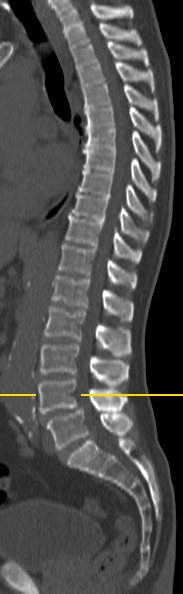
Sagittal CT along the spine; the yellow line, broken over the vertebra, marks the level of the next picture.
The slice is at L4.
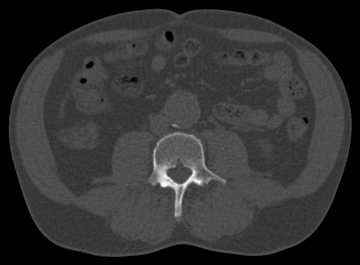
Axial CT, bone window.
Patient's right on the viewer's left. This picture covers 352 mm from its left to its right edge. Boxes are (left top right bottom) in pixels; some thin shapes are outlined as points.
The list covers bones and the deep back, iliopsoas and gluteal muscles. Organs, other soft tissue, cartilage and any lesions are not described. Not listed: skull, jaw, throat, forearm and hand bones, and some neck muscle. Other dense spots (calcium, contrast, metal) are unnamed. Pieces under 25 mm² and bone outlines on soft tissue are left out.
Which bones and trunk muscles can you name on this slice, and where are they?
| Structure | Location |
|---|---|
| L4 vertebra | outline 176,132 197,138 203,148 204,166 224,179 224,183 212,178 207,183 192,181 188,184 184,188 178,217 175,217 175,190 161,186 158,181 154,184 148,181 153,172 156,144 164,136 |
| left deep back muscles | (187 185 251 237) |
| right deep back muscles | (113 192 172 240) |
| left psoas | (205 130 246 175) |
| right psoas | (113 132 151 181) |